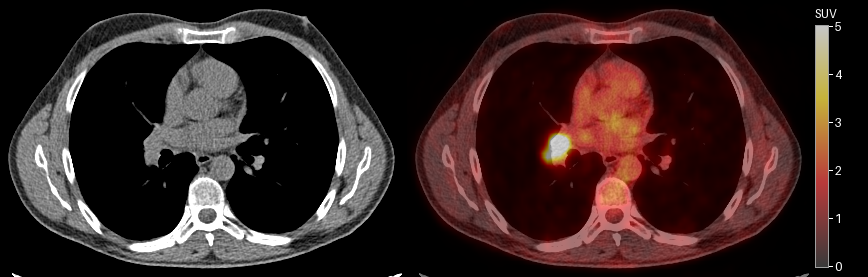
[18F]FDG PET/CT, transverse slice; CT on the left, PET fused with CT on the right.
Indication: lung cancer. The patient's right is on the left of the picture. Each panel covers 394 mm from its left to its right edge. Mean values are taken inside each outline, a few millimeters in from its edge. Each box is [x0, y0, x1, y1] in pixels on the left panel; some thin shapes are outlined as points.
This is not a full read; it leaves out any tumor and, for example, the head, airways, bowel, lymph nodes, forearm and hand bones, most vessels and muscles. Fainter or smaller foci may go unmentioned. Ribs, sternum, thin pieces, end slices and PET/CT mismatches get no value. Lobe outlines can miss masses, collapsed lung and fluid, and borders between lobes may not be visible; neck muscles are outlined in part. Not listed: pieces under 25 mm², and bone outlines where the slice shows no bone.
The slice passes through the chest.
[{"structure": "left lower lobe", "location": "[226, 156, 333, 232] and [237, 145, 247, 153]", "uptake": "SUVmean 0.5"}, {"structure": "right lower lobe", "location": "[82, 153, 198, 240]", "uptake": "SUVmean 0.5"}, {"structure": "right middle lobe", "location": "[91, 122, 151, 180] and [151, 110, 162, 121]"}, {"structure": "left upper lobe", "location": "[203, 37, 338, 169]", "uptake": "SUVmean 0.4"}, {"structure": "right upper lobe", "location": "[69, 44, 198, 187]", "uptake": "SUVmean 0.4"}, {"structure": "left atrium", "location": "[182, 119, 228, 147]", "uptake": "SUVmean 2.2"}, {"structure": "right atrium", "location": "[165, 77, 181, 107]", "uptake": "SUVmean 1.9"}, {"structure": "right ventricle", "location": "[195, 59, 238, 95]", "uptake": "SUVmean 1.9"}, {"structure": "aorta", "location": "[183, 90, 216, 120] and [209, 154, 234, 180]", "uptake": "SUVmean 2.2"}, {"structure": "pulmonary artery", "location": "[151, 141, 162, 153] and [257, 157, 264, 166]"}, {"structure": "left deep back muscles", "location": "[215, 233, 250, 255]", "uptake": "SUVmean 0.6"}, {"structure": "right deep back muscles", "location": "[175, 233, 205, 255]", "uptake": "SUVmean 0.8"}, {"structure": "left scapula", "location": "outline 366,148 370,150 368,167 360,175 352,195 341,203 341,200 354,184 358,165"}, {"structure": "right scapula", "location": "outline 38,146 41,147 46,160 48,177 69,208 65,207 53,193 46,171 37,164 35,152"}, {"structure": "sternum", "location": "[183, 29, 226, 43]"}, {"structure": "vertebrae (parts of two levels)", "location": "[177, 177, 242, 243] and [206, 233, 213, 244]", "uptake": "SUVmean 2.1"}, {"structure": "right ribs", "location": "[66, 73, 84, 112] and [63, 150, 74, 183] and [78, 202, 101, 233] and outline 186,207 189,210 189,218 177,233 173,244 153,250 132,249 131,245 158,241 172,233 180,223"}, {"structure": "left ribs", "location": "[312, 59, 336, 107] and [336, 141, 344, 175] and [317, 191, 333, 220] and [224, 206, 233, 219] and [241, 228, 288, 244]"}]
A focus of increased uptake lies in the right lung field, in or next to the right middle lobe, at [138, 134, 161, 159]; peak above SUV 5, the top of the scale.